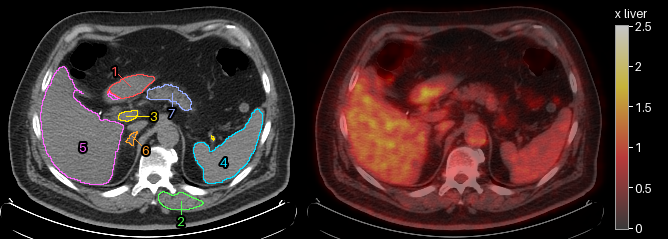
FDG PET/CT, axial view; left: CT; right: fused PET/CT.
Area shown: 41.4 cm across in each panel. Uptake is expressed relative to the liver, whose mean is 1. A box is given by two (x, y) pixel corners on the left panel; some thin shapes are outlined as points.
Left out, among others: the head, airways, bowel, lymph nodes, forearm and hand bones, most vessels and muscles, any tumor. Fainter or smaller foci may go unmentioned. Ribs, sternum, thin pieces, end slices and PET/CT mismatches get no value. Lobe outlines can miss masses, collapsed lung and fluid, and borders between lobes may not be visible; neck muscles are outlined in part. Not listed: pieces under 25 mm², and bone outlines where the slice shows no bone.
Abdomen.
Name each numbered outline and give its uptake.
1: stomach with its contents, about 0.8 x liver
2: left paraspinal muscles, about 0.4 x liver
3: portal or splenic vein
4: spleen, about 0.8 x liver
5: liver, here 1.1 times the whole liver's mean
6: right adrenal
7: pancreas, about 0.5 x liver
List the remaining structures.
Aorta: (157, 125)-(178, 145); about 0.9 x liver
IVC: (127, 120)-(146, 130)
Right paraspinal muscles: (102, 191)-(150, 209); about 0.4 x liver
Vertebra: (132, 147)-(175, 195); about 0.7 x liver
Right ribs: (42, 71)-(50, 90) and (33, 115)-(40, 136) and (50, 167)-(77, 189) and (103, 186)-(128, 196)
Left ribs: (263, 74)-(269, 93) and (261, 122)-(269, 143) and (231, 168)-(249, 185) and (182, 185)-(204, 194)